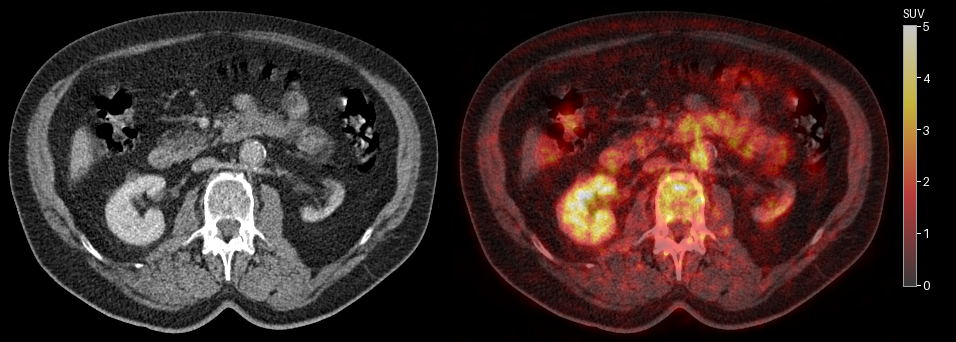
FDG PET/CT, axial view; left: CT; right: fused PET/CT.
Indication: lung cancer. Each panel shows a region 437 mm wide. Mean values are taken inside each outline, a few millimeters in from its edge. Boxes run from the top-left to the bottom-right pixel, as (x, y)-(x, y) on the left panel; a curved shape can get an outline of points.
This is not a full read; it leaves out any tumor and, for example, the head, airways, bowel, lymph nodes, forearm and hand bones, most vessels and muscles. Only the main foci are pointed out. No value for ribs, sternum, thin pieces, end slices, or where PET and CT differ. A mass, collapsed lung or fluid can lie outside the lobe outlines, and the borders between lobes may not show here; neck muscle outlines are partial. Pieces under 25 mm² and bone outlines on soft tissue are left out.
Abdominal level.
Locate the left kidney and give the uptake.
At (301, 179)-(343, 221); SUVmean 1.6.
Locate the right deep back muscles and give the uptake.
At (139, 251)-(220, 304); SUVmean 0.9.
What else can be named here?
Right kidney: (105, 174)-(165, 244); SUVmean 3.5
Left psoas: (259, 187)-(281, 236); SUVmean 1.3
Inferior vena cava: (192, 157)-(214, 170)
Aorta: (239, 139)-(265, 166); SUVmean 2.8
Left rib: (361, 228)-(371, 243)
Right rib: (81, 234)-(100, 258)
Vertebrae (parts of two levels): (184, 173)-(265, 253) and (213, 237)-(241, 280); SUVmean 2.9
Liver: (70, 128)-(92, 179)
Left deep back muscles: (235, 250)-(306, 306); SUVmean 0.8
Pancreas: (175, 130)-(208, 159); SUVmean 1.8
Right psoas: (175, 191)-(197, 233); SUVmean 1.2
On PET there is increased uptake at (117, 190)-(142, 210), (120, 215)-(131, 225) and (144, 181)-(160, 192), in or next to the right kidney (brightest of these: peak above SUV 5, the top of the scale).